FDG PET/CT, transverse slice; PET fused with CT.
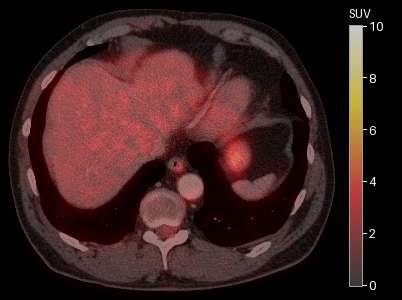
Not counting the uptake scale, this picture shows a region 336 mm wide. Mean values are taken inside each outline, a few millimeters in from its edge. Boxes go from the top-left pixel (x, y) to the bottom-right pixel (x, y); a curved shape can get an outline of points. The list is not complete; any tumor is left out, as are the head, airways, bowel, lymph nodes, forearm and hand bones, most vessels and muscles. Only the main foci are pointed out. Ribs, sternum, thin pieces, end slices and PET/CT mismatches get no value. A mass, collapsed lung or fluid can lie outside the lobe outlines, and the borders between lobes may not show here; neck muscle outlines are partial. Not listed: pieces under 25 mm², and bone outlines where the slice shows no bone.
Lower chest and upper abdomen.
On this slice:
- Liver: (44, 50) to (202, 207); SUVmean 2.3
- Left lower lobe: outline (303, 116) (308, 125) (305, 175) (282, 226) (276, 232) (248, 243) (235, 246) (213, 243) (195, 223) (195, 213) (204, 206) (206, 194) (203, 177) (190, 161) (190, 151) (204, 143) (212, 145) (215, 161) (231, 192) (246, 202) (263, 200) (279, 190) (292, 172) (295, 164) (293, 123); SUVmean 0.5
- Right lower lobe: outline (61, 71) (46, 100) (40, 152) (49, 181) (67, 205) (75, 210) (97, 210) (111, 202) (147, 163) (162, 160) (165, 167) (163, 175) (143, 193) (131, 232) (114, 243) (75, 238) (53, 226) (43, 209) (30, 159) (30, 127) (39, 97); SUVmean 0.6
- Right middle lobe: (70, 45) to (106, 61)
- Left upper lobe: (281, 74) to (305, 116)
- Spleen: (233, 174) to (276, 196)
- Stomach: (226, 142) to (249, 172)
- Myocardium: (203, 77) to (252, 136)
- Right ventricle: (207, 73) to (220, 86)
- Aorta: (178, 173) to (203, 199); SUVmean 1.6
- Inferior vena cava: (146, 137) to (165, 158)
- Left deep back muscles: (170, 245) to (240, 276); SUVmean 0.7
- Right deep back muscles: (87, 245) to (159, 276); SUVmean 0.7
- Vertebrae (parts of two levels): (149, 219) to (177, 226) and (176, 231) to (186, 236) and (145, 232) to (155, 236) and outline (185, 234) (186, 238) (182, 243) (174, 244) (166, 252) (165, 267) (160, 248) (144, 238) (147, 236) (165, 241)
- Right ribs: (41, 71) to (55, 89) and (23, 119) to (29, 135) and (27, 170) to (35, 193) and (59, 233) to (86, 250)
- Left ribs: (301, 96) to (309, 116) and (307, 143) to (312, 162) and (292, 190) to (305, 213) and (246, 242) to (269, 256)